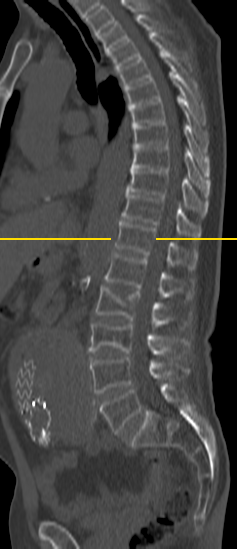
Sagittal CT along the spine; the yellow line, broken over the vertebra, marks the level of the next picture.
The line crosses the T12 vertebral body.
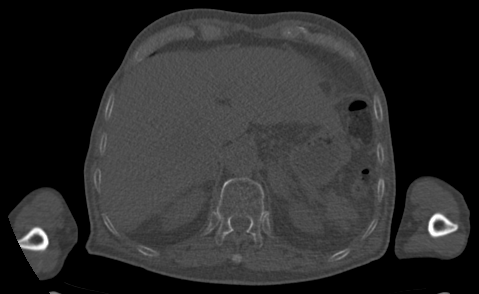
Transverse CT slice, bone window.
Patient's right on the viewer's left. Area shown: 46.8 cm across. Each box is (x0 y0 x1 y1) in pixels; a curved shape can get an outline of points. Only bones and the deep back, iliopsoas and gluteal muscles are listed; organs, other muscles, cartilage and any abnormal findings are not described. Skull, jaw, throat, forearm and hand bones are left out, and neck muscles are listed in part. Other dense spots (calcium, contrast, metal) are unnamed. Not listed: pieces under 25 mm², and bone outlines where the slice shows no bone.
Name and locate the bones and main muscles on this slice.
The part of T11 is at (232 254 241 261). The T12 vertebra is at (215 177 264 247). Left 7th rib at (374 97 382 121). The left 8th rib is at (377 146 383 163). Left 9th rib: (377 179 383 199). The left 10th rib is at (363 220 376 238). Left 11th rib: (328 249 348 261). The left 12th rib is at (262 215 273 236). Right 7th rib at (105 96 113 118). Right 8th rib: (100 136 106 152). The right 9th rib is at (94 170 100 191). Right 10th rib: (104 216 116 233). The right 11th rib is at (138 246 157 255). The right 12th rib is at (202 214 218 234). The left humerus is at (428 212 457 237). Right humerus: (18 226 48 251). Left deep back muscles at (245 245 308 270). Right deep back muscles: (177 240 230 264).